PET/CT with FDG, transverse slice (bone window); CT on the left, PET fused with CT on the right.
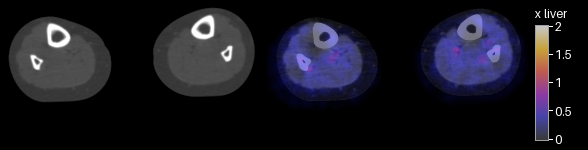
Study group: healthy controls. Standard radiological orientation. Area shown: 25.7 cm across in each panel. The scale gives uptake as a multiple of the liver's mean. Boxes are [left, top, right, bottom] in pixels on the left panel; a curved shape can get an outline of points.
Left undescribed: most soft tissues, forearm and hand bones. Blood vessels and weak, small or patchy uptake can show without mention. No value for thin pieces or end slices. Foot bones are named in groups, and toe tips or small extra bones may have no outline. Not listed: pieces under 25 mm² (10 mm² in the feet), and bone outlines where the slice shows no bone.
The slice passes through the lower legs.
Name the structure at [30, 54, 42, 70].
Right fibula.
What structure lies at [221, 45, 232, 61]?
Left fibula.
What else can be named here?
Left tibia: [191, 14, 215, 40]; about 0.1 x liver
Right tibia: [46, 23, 70, 48]; about 0.2 x liver